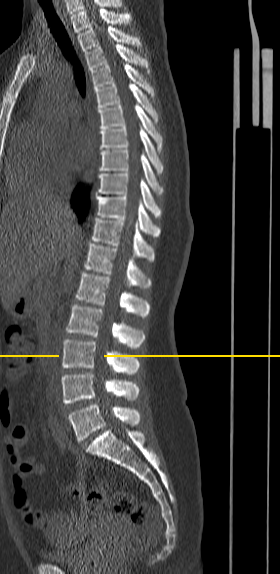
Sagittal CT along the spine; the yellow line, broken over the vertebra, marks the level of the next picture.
The line crosses the L3 vertebral body.
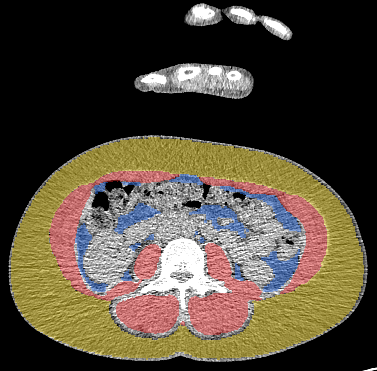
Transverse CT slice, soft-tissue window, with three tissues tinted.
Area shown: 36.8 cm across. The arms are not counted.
Tissue areas on this L3 slice:
Yellow: subcutaneous fat, 270 cm²
Blue: visceral fat, 40 cm²
Red: skeletal muscle, 118 cm²